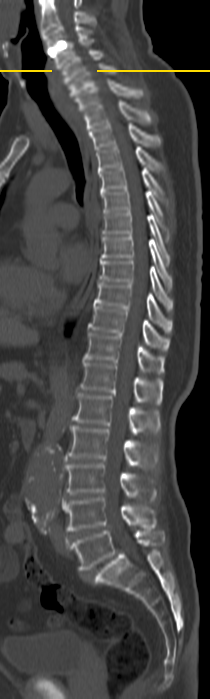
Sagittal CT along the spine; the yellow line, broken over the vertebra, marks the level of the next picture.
The slice is at C5.
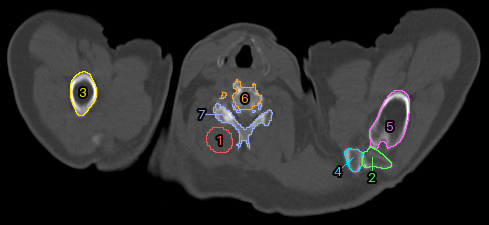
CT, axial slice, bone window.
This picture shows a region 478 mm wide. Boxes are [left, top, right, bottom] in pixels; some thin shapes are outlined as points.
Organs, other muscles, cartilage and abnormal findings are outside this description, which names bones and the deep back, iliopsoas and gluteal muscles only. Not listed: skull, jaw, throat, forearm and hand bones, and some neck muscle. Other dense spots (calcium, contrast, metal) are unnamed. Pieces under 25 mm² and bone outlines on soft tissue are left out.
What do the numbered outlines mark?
1: right deep back muscles (part)
2: left scapula
3: right humerus
4: left clavicle
5: left humerus
6: C5 vertebra
7: C6 vertebra
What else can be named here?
Left deep back muscles (part): [253, 127, 272, 155]